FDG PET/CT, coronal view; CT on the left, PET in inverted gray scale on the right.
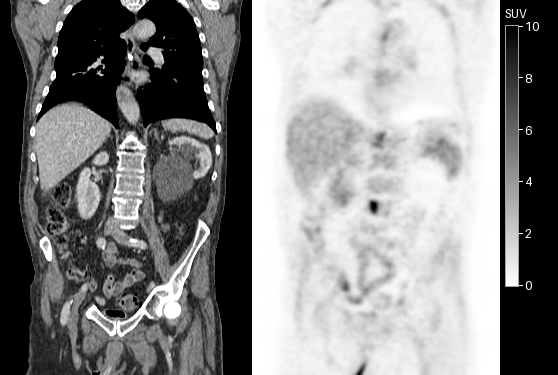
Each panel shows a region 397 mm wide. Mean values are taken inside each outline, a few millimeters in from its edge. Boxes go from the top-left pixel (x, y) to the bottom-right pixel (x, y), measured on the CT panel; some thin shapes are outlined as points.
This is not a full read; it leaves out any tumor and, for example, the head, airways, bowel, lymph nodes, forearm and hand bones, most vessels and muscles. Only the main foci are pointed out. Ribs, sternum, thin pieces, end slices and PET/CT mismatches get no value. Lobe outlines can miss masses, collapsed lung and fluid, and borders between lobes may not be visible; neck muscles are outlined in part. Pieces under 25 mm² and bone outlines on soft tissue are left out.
The plane lies in the middle of the trunk.
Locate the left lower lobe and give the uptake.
At (137, 69) to (215, 132) and (140, 43) to (147, 50); SUVmean 0.5.
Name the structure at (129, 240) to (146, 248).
Left iliac artery.
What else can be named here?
Left gluteus minimus: (188, 255) to (199, 295); SUVmean 1.4
Vertebrae (parts of 7 levels): (124, 0) to (144, 8) and (129, 7) to (136, 10) and (120, 131) to (144, 149) and (117, 152) to (144, 171) and (114, 174) to (143, 194) and (112, 199) to (140, 218) and (120, 225) to (133, 230); SUVmean 2.6 outside the foci
Spleen: (162, 118) to (213, 138); SUVmean 1.4
Right scapula: (39, 0) to (48, 3)
Left external iliac vein: (146, 285) to (152, 291)
Right psoas: (106, 193) to (108, 201)
Right ilium: (40, 236) to (51, 260); SUVmean 1.3
Right external iliac or femoral vein: (69, 291) to (85, 325); SUVmean 1.5
Right femoral artery: (60, 302) to (70, 323); SUVmean 1.8
Left iliopsoas: outline (147, 197) (150, 218) (162, 240) (169, 262) (176, 261) (183, 252) (184, 247) (192, 240) (187, 256) (184, 257) (166, 280) (163, 280) (156, 267) (153, 249) (148, 241) (146, 217) (143, 209) (143, 204) and (174, 313) to (188, 333); SUVmean 1.2
Left external iliac artery: (150, 281) to (154, 286)
Right pubic bone: (86, 304) to (115, 335); SUVmean 1.9
Left gluteus medius: (200, 242) to (208, 288); SUVmean 1.8
Left femur: (164, 302) to (180, 320); SUVmean 0.8
Pulmonary artery: (148, 49) to (164, 65); SUVmean 1.7
Aorta: (116, 86) to (138, 123) and (134, 21) to (154, 38); SUVmean 1.7
Right external iliac or femoral artery: (81, 283) to (86, 290)
Inferior vena cava: (106, 219) to (112, 224)
Right iliac artery: (96, 238) to (105, 248)
Right common iliac vein: (103, 225) to (113, 235); SUVmean 1.9
Left hip bone: outline (199, 221) (204, 223) (208, 233) (193, 255) (187, 276) (183, 279) (180, 295) (167, 299) (159, 316) (148, 318) (143, 314) (132, 329) (120, 336) (117, 333) (118, 321) (125, 321) (135, 315) (156, 285) (164, 285) (185, 257) (188, 256) (194, 243); SUVmean 1.5
Right kidney: (75, 169) to (99, 220) and (92, 152) to (108, 166); SUVmean 3.1
Left adrenal gland: (155, 129) to (158, 140)
Liver: (36, 105) to (110, 192); SUVmean 2.9
Left upper lobe: (138, 0) to (201, 74); SUVmean 0.5
Right iliopsoas: (47, 261) to (64, 301); SUVmean 1.5
Left psoas: (145, 176) to (149, 194)
Right adrenal gland: (104, 133) to (111, 141)
Left scapula: (201, 0) to (218, 10); SUVmean 1.2
Left ribs: (178, 0) to (187, 6) and (193, 17) to (199, 25) and (199, 34) to (204, 42) and (202, 49) to (206, 57) and (202, 69) to (207, 78) and (203, 84) to (209, 93) and (208, 101) to (213, 110) and (216, 122) to (219, 132) and (216, 144) to (218, 155) and (212, 172) to (215, 179)
Left kidney: outline (175, 137) (189, 137) (207, 146) (211, 156) (211, 164) (202, 177) (195, 179) (199, 163) (192, 160) (193, 154) (190, 151) (182, 145) (177, 145) (176, 143) (169, 145) (167, 143); SUVmean 3.7
Right lower lobe: (38, 41) to (125, 126); SUVmean 0.7
Left common iliac vein: (111, 229) to (128, 245); SUVmean 1.6
Right ribs: (64, 6) to (70, 12) and (56, 22) to (62, 31) and (53, 47) to (56, 55) and (51, 71) to (55, 80) and (42, 86) to (48, 95) and (36, 103) to (41, 111) and (30, 127) to (34, 136) and (30, 154) to (34, 160) and (32, 178) to (37, 183)
Right upper lobe: (56, 0) to (132, 61); SUVmean 0.5
Increased uptake in or close to the left kidney lies at (175, 139) to (191, 151); peak SUV 5.4 in this picture. On PET there is increased uptake at (87, 195) to (93, 203), in or next to the right kidney (peak SUV 4.9 in this picture).
Focal uptake in the spine, at (117, 201) to (125, 213): peak above SUV 10, the top of the scale. There is a focus of increased uptake in the region below the hip bones, right of the midline (peak above SUV 10, the top of the scale), at (103, 364) to (112, 374). A focus of increased uptake lies in the spine, at (121, 133) to (132, 145); peak SUV 6.4 in this picture.
There is also increased uptake at (89, 281) to (96, 290) and (102, 300) to (107, 301) (brightest of these: peak SUV 6.7 in this picture), outside the named organs.